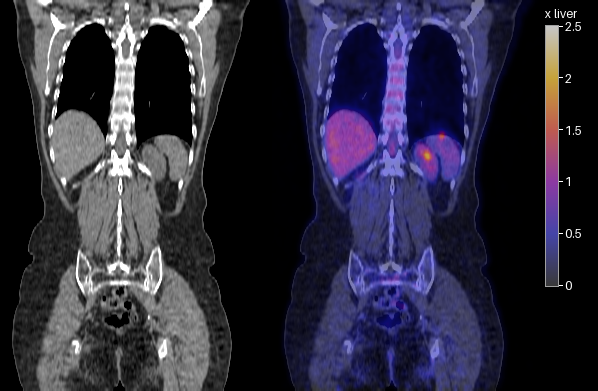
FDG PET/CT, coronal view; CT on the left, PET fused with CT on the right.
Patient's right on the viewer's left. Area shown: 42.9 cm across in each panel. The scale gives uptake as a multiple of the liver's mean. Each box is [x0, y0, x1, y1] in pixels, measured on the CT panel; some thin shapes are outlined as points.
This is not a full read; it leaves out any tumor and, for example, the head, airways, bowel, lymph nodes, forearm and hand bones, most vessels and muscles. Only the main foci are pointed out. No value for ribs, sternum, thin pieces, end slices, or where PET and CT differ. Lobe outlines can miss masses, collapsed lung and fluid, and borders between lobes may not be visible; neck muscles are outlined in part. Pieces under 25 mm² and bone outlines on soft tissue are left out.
The plane lies in the back part of the trunk.
The left kidney is at [142, 144, 165, 177], mean uptake 1.2 times the liver's. Liver [53, 109, 104, 177]: mean uptake on this slice 1.0 times the whole liver's mean. Left lower lobe [135, 47, 191, 143]: mean uptake 0.2 times the liver's. The right lower lobe is at [57, 56, 113, 137], mean uptake 0.2 times the liver's. The left upper lobe is at [141, 25, 189, 74], mean uptake 0.2 times the liver's. Right upper lobe [65, 25, 112, 62]: mean uptake 0.2 times the liver's. Spleen, [155, 135, 186, 180], mean uptake 0.7 times the liver's. Left deep back muscles [123, 172, 156, 265] and [130, 3, 145, 30]: mean uptake 0.2 times the liver's. Right deep back muscles [80, 175, 117, 265] and [108, 3, 123, 30]: mean uptake 0.3 times the liver's. Left gluteus maximus, [159, 269, 207, 390], mean uptake 0.2 times the liver's. The right gluteus maximus is at [40, 266, 82, 390], mean uptake 0.2 times the liver's. Left ilium [146, 247, 162, 293]: mean uptake 0.4 times the liver's. Left ischium at [158, 338, 166, 359]. Right ilium, [76, 250, 90, 293], mean uptake 0.4 times the liver's. Right ischium: [72, 341, 80, 352]. Sacrum [89, 260, 147, 293]: mean uptake 0.5 times the liver's. Left scapula at outline 204,0 210,0 211,5 210,6 210,8 208,8 207,9 207,12 205,13 205,15 203,16 203,18 201,18 200,19 200,21 198,22 198,24 196,25 196,27 195,28 196,33 197,34 199,34 199,37 200,38 200,43 201,44 201,58 202,59 202,62 203,63 203,71 203,66 201,62 201,47 199,43 198,38 196,37 196,34 195,33 195,31 194,30 192,30 192,28 191,27 187,27 187,22 192,22 193,21 193,19 195,19 196,18 196,16 198,15 198,13 199,12 199,9 200,8 200,3 203,3 204,2 and [199, 75, 204, 93] and [175, 22, 181, 24]. Right scapula at outline 51,13 62,25 73,25 74,30 73,27 62,27 53,38 48,56 47,83 49,90 48,93 45,93 48,50 54,33 and [38, 0, 50, 5]. Vertebrae (parts of 17 levels), [124, 3, 128, 8] and [125, 16, 128, 24] and [109, 19, 112, 24] and [122, 25, 132, 33] and [113, 31, 124, 40] and [127, 31, 140, 43] and [117, 41, 122, 58] and [128, 41, 133, 58] and [116, 59, 133, 74] and [115, 75, 133, 87] and [112, 88, 132, 102] and [111, 103, 131, 115] and [111, 116, 130, 130] and [111, 131, 115, 143] and [126, 131, 129, 143] and [108, 150, 132, 174] and [108, 169, 112, 174] and [129, 169, 131, 177] and [119, 178, 121, 193] and [117, 200, 121, 215] and [117, 216, 121, 230] and [117, 231, 120, 243] and [117, 244, 119, 255], mean uptake 0.8 times the liver's. Right ribs at [94, 19, 106, 24] and [86, 22, 89, 24] and [73, 25, 84, 33] and [108, 31, 111, 33] and [63, 41, 69, 52] and [112, 44, 115, 49] and [59, 56, 63, 68] and [56, 75, 61, 83] and [54, 91, 58, 99] and [52, 106, 56, 118] and [48, 125, 51, 137] and [106, 135, 109, 143] and [50, 147, 53, 162] and [96, 163, 103, 171] and [61, 178, 64, 184]. Left ribs: [151, 19, 173, 27] and [141, 31, 145, 37] and [180, 34, 187, 43] and [135, 44, 139, 49] and [186, 50, 191, 58] and [134, 56, 135, 62] and [189, 66, 194, 74] and [190, 84, 195, 93] and [191, 103, 194, 115] and [132, 116, 134, 124] and [193, 125, 195, 137] and [131, 135, 135, 143] and [190, 150, 192, 165] and [138, 163, 148, 174] and [179, 178, 182, 187].